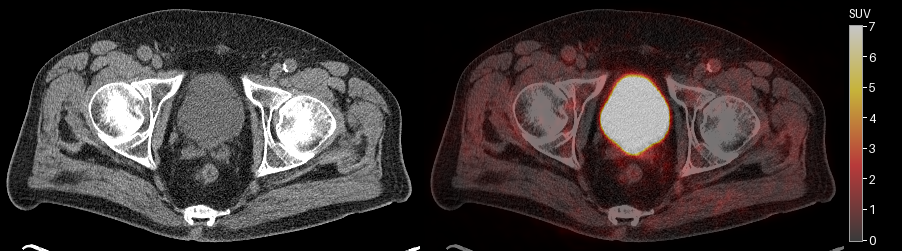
18F-FDG PET/CT, axial view; CT on the left, PET fused with CT on the right.
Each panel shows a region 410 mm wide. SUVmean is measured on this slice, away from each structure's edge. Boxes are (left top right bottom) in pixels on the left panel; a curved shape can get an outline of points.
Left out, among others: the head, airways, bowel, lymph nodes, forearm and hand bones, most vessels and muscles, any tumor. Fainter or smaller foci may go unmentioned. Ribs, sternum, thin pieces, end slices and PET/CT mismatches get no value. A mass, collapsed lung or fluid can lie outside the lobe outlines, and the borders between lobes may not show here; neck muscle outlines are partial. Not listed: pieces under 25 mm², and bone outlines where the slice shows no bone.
The slice passes through the pelvis.
| Structure | Location | Uptake |
|---|---|---|
| bladder | (177 72 244 146) | peak above the display maximum of SUV 7 |
| left external iliac or femoral artery | (282 58 296 71) | - |
| right external iliac or femoral artery | (137 46 150 60) | - |
| left external iliac or femoral vein | (270 64 281 79) | - |
| right external iliac or femoral vein | (151 55 161 68) | - |
| left gluteus maximus | (233 171 378 225) | mean SUV 0.6 |
| right gluteus maximus | outline 48,149 79,163 116,169 143,180 172,212 172,222 159,222 101,194 42,182 37,172 40,157 | mean SUV 0.4 |
| left gluteus medius | (348 161 360 170) | - |
| right gluteus medius | (42 84 70 148) | mean SUV 0.8 |
| left gluteus minimus | (334 129 350 151) | - |
| right gluteus minimus | (65 103 95 143) | mean SUV 0.8 |
| left iliopsoas muscle | (287 69 330 91) | mean SUV 0.6 |
| right iliopsoas muscle | (104 51 141 76) | mean SUV 0.6 |
| left pelvic bone around the acetabulum | outline 241,77 289,92 292,99 280,111 277,108 272,112 270,131 274,137 278,135 302,151 312,152 306,162 256,176 264,157 264,127 261,112 245,94 | mean SUV 0.5 |
| right pelvic bone around the acetabulum | outline 179,74 183,74 180,86 163,101 153,124 150,156 155,165 152,168 113,150 102,139 102,134 115,137 132,131 140,115 145,114 147,109 130,86 133,81 164,80 | mean SUV 0.7 |
| sacrum | (182 204 229 225) | mean SUV 0.3 |
| left femur | (276 95 336 152) | mean SUV 0.2 |
| right femur | (88 82 143 139) | mean SUV 0.3 |